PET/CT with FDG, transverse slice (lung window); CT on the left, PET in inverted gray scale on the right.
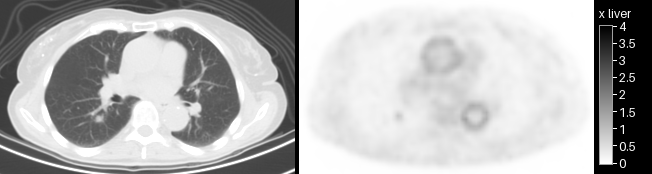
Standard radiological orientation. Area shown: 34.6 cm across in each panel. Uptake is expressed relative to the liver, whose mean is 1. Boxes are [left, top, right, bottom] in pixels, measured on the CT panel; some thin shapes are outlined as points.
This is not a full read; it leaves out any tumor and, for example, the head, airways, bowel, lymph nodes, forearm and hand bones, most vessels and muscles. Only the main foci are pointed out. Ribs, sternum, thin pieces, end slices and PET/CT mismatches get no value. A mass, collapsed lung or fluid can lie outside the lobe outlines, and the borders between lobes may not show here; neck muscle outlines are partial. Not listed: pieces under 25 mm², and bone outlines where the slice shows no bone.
The slice passes through the chest.
Anatomy and uptake:
Left lower lobe: [172, 98, 239, 147]; mean uptake 0.2 times the liver's
Right lower lobe: [44, 82, 139, 147]; mean uptake 0.3 times the liver's
Right middle lobe: [62, 63, 116, 93]
Left upper lobe: [154, 27, 237, 103]; mean uptake 0.2 times the liver's
Right upper lobe: [49, 30, 144, 82]; mean uptake 0.2 times the liver's
Left atrium: [142, 80, 163, 94]
Aorta: [125, 39, 157, 71] and [163, 105, 188, 130]; mean uptake 0.8 times the liver's
Pulmonary artery: [159, 45, 182, 72] and [108, 86, 119, 92] and [193, 104, 199, 111]; mean uptake 0.7 times the liver's
Left deep back muscles: [148, 144, 176, 157]; mean uptake 0.4 times the liver's
Right deep back muscles: [112, 142, 140, 156]; mean uptake 0.3 times the liver's
Left scapula: [233, 104, 267, 137]
Right scapula: [21, 109, 43, 130]
Sternum: [132, 22, 156, 31]
Vertebrae (parts of two levels): [125, 102, 169, 146] and [142, 147, 145, 157]; mean uptake 0.8 times the liver's
Right ribs: [77, 31, 90, 39] and [44, 67, 51, 86] and [42, 106, 50, 125] and [53, 133, 67, 146] and [79, 148, 100, 155]
Left ribs: [202, 31, 222, 52] and [237, 82, 243, 100] and [229, 118, 239, 133] and [213, 138, 225, 149] and [180, 143, 200, 154]